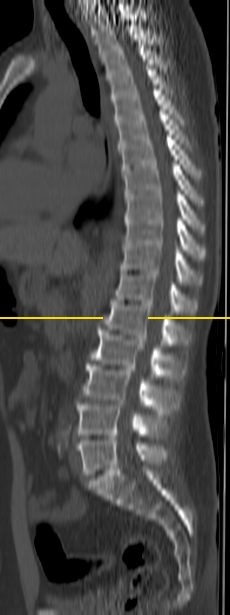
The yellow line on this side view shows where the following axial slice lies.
Level: L1.
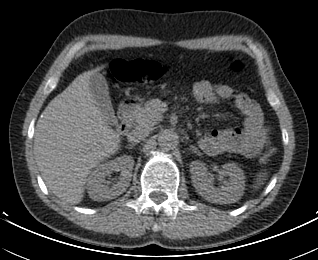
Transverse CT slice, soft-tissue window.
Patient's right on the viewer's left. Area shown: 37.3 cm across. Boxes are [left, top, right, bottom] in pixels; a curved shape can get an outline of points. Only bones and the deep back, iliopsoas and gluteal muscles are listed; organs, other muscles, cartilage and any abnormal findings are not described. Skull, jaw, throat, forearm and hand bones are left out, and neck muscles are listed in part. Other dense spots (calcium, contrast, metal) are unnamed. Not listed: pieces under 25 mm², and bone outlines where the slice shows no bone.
| Structure | Location |
|---|---|
| L1 | [127, 154, 193, 217] |
| left rib 10 | [283, 129, 287, 142] |
| left rib 11 | [266, 179, 275, 192] |
| left rib 12 | [231, 206, 245, 215] |
| right rib 10 | [28, 120, 33, 137] |
| right rib 11 | [38, 177, 46, 193] |
| right rib 12 | [75, 207, 92, 213] |
| left paraspinal muscles | [163, 211, 225, 237] |
| right paraspinal muscles | [86, 209, 150, 234] |